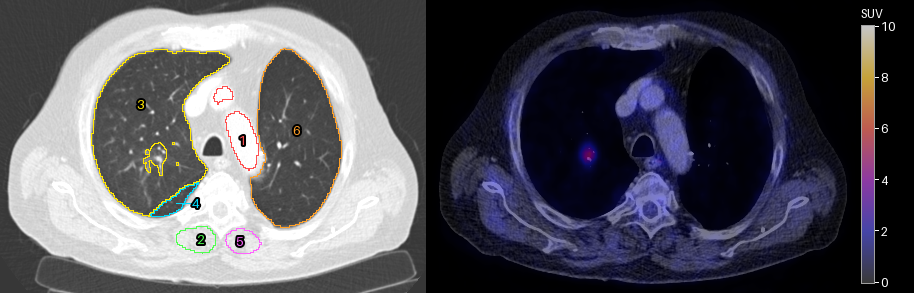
18F-FDG PET/CT, axial slice (lung window); left: CT; right: fused PET/CT.
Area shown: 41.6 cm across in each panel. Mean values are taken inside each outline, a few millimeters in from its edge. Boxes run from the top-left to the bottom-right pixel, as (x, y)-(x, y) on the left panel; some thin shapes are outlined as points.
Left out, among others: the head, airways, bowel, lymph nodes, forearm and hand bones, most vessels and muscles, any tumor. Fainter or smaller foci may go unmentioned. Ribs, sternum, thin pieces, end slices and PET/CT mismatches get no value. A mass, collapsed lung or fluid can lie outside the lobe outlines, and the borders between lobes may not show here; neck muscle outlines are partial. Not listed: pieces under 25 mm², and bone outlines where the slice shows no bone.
The slice passes through the chest.
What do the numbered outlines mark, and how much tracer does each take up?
1: aorta, SUVmean 1.4
2: right deep back muscles, SUVmean 0.8
3: right upper lobe, SUVmean 0.3
4: right lower lobe
5: left deep back muscles, SUVmean 0.8
6: left upper lobe, SUVmean 0.2
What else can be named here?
Left scapula: outline (371, 196) (377, 198) (377, 201) (368, 207) (361, 208) (349, 226) (332, 237) (309, 244) (301, 255) (295, 253) (308, 242) (326, 237) (332, 228) (337, 230) (349, 223) (355, 215) (358, 203)
Right scapula: outline (53, 182) (68, 184) (78, 208) (93, 221) (124, 238) (135, 240) (136, 243) (114, 251) (118, 244) (117, 237) (89, 221) (75, 207) (72, 196) (55, 189)
Sternum: (190, 27)-(229, 49)
Vertebrae (parts of two levels): (203, 173)-(235, 193) and (185, 193)-(245, 236); SUVmean 1.1
Right ribs: (80, 106)-(92, 172) and (171, 193)-(202, 221) and outline (106, 203) (118, 206) (126, 213) (155, 225) (142, 229) (126, 224) (113, 215) (106, 207)
Left ribs: (320, 68)-(342, 101) and (342, 143)-(352, 178) and (239, 194)-(247, 208) and (268, 225)-(315, 238)
A focus of increased uptake lies in the right lung field, in or next to the right upper lobe, at (152, 147)-(164, 162); peak SUV 4.7 in this picture.